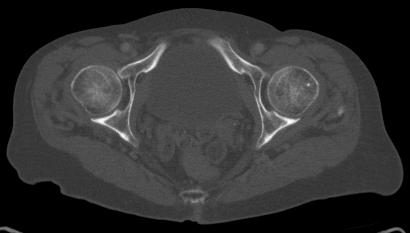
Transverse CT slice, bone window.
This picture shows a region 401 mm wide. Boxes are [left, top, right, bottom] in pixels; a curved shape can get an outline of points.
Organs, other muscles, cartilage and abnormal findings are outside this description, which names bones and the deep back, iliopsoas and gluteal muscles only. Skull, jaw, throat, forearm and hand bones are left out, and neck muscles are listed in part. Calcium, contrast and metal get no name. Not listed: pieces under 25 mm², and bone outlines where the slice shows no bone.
The slice passes through the pelvis.
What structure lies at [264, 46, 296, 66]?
Left iliopsoas muscle.
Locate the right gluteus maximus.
Outline 46,130 96,141 133,159 159,179 173,195 173,202 168,205 152,202 95,174 69,152 50,145 44,135.
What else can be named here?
Left femur: [267, 65, 319, 116]
Right gluteus minimus: [50, 87, 68, 117]
Left gluteus medius: [332, 118, 343, 128]
Right gluteus medius: [33, 75, 57, 126]
Left gluteus maximus: outline 351,124 357,130 356,143 348,154 334,163 234,202 221,198 221,192 229,184 263,159
Right iliopsoas muscle: [89, 44, 119, 61]
Left pelvic bone around the acetabulum: outline 212,38 225,39 241,58 269,73 260,82 260,97 267,109 273,110 273,106 299,118 259,149 255,144 261,134 261,118 254,84 248,75 238,74 227,65 220,53 209,45
Coccyx or lowest sacrum: [184, 189, 205, 203]
Right pelvic bone around the acetabulum: outline 163,41 165,49 156,66 136,81 129,112 129,129 137,139 132,145 116,132 90,119 124,105 129,84 126,78 117,75 118,67 145,58
Right femur: [70, 64, 122, 116]